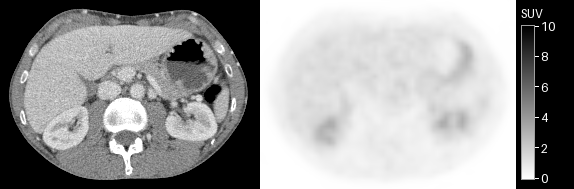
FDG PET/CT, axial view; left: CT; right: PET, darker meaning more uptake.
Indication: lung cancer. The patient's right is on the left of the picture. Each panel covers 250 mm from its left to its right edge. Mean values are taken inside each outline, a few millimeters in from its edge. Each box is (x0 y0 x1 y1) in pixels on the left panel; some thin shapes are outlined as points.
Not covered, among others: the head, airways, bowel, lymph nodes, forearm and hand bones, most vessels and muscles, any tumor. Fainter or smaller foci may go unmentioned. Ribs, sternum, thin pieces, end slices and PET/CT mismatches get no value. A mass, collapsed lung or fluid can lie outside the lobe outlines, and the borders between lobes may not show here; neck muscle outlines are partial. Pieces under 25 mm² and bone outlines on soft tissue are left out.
Abdominal level.
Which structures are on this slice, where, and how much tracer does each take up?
Left kidney (164 102 216 140): SUVmean about 2.0, above the liver. Right kidney, (43 107 88 149), SUVmean about 2.0, above the liver. The liver is at (24 25 191 132), SUVmean about 1.3. The pancreas is at outline 146,61 156,62 173,82 179,95 164,94 150,74 128,66, SUVmean about 1.4, similar to the liver. The spleen is at (214 92 228 120), SUVmean about 1.4, similar to the liver. Stomach, (161 38 216 91), SUVmean about 1.5, above the liver. Aorta: (131 84 143 98). Inferior vena cava (98 81 120 98): SUVmean about 1.2, similar to the liver. Portal and splenic vein: (118 67 134 80) and (148 75 156 86). The left deep back muscles are at (134 149 196 175), SUVmean about 0.6. Right deep back muscles (61 150 122 177): SUVmean about 0.6. The left psoas is at (148 104 167 140), SUVmean about 0.7. Right psoas, (88 104 102 141), SUVmean about 0.6. Vertebrae (parts of two levels): (108 98 143 114) and (109 125 137 131) and (135 138 142 149) and (109 139 114 149) and (114 144 139 174). The right ribs are at (20 72 26 81) and (20 112 25 123). Left ribs at (218 45 224 52) and (226 65 231 75) and (231 99 236 111).